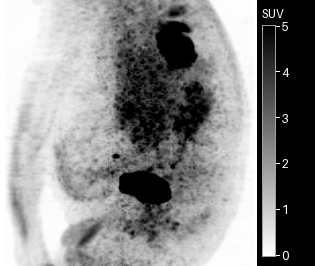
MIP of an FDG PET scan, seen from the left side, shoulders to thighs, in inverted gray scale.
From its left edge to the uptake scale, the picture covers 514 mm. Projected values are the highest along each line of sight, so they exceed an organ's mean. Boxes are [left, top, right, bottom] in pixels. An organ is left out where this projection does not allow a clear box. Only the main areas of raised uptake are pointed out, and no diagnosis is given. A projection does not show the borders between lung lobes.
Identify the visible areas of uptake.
Visible uptake, head to foot:
- Liver: [112, 58, 199, 150]; projected value about SUV 4.3
- Urinary bladder: [118, 169, 172, 206]; peak above SUV 5, the top of the scale
- Kidney region: [168, 74, 219, 144]; peak above SUV 5, the top of the scale
Increased uptake at the level of the chest covers [155, 20, 197, 71] (peak above SUV 5, the top of the scale). Focal uptake at the level of the abdomen, at [124, 107, 133, 119]: peak above SUV 5, the top of the scale. There is a focus of increased uptake at the level of the pelvis (peak above SUV 5, the top of the scale), at [133, 135, 141, 142]. A focus of increased uptake lies at the level of the chest, at [168, 10, 180, 17]; peak above SUV 5, the top of the scale.
Further increased uptake at [146, 167, 153, 171] (peak above SUV 5, the top of the scale) lies outside the named organs, though on this projection it may overlap them.